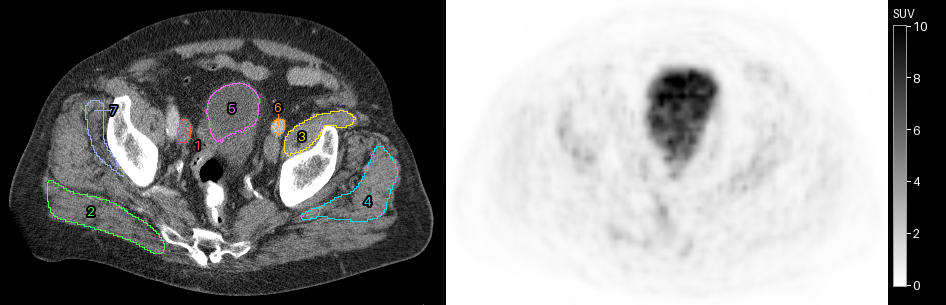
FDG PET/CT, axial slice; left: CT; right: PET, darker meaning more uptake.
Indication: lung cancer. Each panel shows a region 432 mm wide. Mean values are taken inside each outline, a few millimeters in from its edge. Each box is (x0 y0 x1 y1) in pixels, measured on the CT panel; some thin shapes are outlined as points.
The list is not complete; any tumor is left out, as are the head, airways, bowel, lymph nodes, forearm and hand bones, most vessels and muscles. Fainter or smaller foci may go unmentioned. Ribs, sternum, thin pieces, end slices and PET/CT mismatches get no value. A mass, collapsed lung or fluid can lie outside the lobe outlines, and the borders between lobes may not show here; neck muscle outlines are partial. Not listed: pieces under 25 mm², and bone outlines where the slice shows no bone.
The slice passes through the pelvis.
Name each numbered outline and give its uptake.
1: right iliac vein, SUVmean about 1.0
2: right gluteus maximus, SUVmean about 0.6
3: left iliopsoas, SUVmean about 0.7
4: left gluteus medius, SUVmean about 0.8
5: urinary bladder, peak over SUV 10, where the scale ends
6: left iliac artery
7: right gluteus minimus, SUVmean about 0.8
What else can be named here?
Right iliac artery: (167 105 178 136)
Left iliac vein: (264 133 280 161); SUVmean about 1.4
Left gluteus maximus: (248 222 380 267); SUVmean about 0.7
Right gluteus medius: (53 108 103 189); SUVmean about 0.8
Left gluteus minimus: outline 353,134 364,140 357,172 326,198 316,199 341,169 348,137; SUVmean about 0.6
Right iliopsoas: outline 113,82 129,86 163,114 163,132 156,141 140,132 131,116 130,99 114,95 107,89 108,83; SUVmean about 0.7
Left ilium: (279 126 338 206); SUVmean about 1.6
Right ilium: (108 97 156 185); SUVmean about 1.8
Sacrum: (162 225 249 264); SUVmean about 1.3
Increased uptake in or close to the urinary bladder lies at (200 68 272 162); peak over SUV 10, where the scale ends.